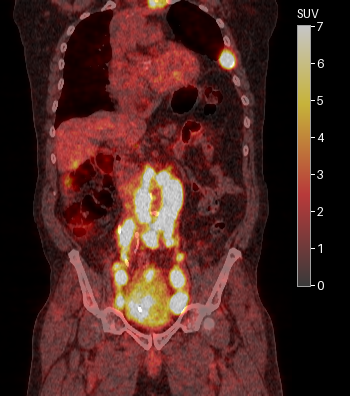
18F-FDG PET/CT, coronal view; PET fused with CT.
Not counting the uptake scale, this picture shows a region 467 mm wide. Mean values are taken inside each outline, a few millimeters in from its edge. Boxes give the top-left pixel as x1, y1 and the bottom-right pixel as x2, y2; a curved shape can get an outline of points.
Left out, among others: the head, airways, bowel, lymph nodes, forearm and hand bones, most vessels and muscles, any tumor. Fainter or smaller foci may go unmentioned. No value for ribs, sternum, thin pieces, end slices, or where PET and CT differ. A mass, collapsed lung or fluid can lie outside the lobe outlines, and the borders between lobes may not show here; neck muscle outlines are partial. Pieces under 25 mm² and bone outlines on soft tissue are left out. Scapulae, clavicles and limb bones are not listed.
The plane lies in the middle of the trunk.
Anatomy and uptake:
- Liver: x1=56 y1=99 x2=161 y2=172; SUVmean 2.1 away from the focus
- Right lower lobe: x1=54 y1=69 x2=111 y2=127; SUVmean 0.4, well below the liver
- Right middle lobe: x1=64 y1=53 x2=110 y2=83; SUVmean 0.7, well below the liver
- Left upper lobe: x1=167 y1=2 x2=222 y2=59; SUVmean 0.4, well below the liver
- Right upper lobe: x1=65 y1=11 x2=111 y2=57; SUVmean 0.5, well below the liver
- Pancreas: x1=158 y1=124 x2=175 y2=136; SUVmean 1.3, below the liver
- Stomach: x1=169 y1=84 x2=201 y2=115; SUVmean 0.4, well below the liver
- Myocardium: outline 169,43 176,43 195,56 199,66 198,76 177,89 154,91 148,81 156,86 167,86 183,79 192,70 190,60 180,53 164,53 157,57 159,49; SUVmean 1.9, similar to the liver
- Left atrium: x1=147 y1=69 x2=149 y2=76
- Right atrium: x1=109 y1=58 x2=143 y2=100; SUVmean 1.7, below the liver
- Left ventricle: x1=148 y1=53 x2=191 y2=85; SUVmean 2.4, similar to the liver
- Aorta: x1=119 y1=13 x2=143 y2=61 and x1=150 y1=184 x2=163 y2=213; SUVmean 1.7, below the liver
- Left iliac or femoral artery: x1=147 y1=227 x2=171 y2=247 and x1=174 y1=257 x2=190 y2=286 and x1=139 y1=231 x2=142 y2=237 and x1=155 y1=214 x2=158 y2=217; overlapped by the focus
- Right iliac or femoral artery: x1=121 y1=223 x2=138 y2=264 and x1=111 y1=263 x2=120 y2=275
- Left iliac or femoral vein: x1=175 y1=283 x2=188 y2=305 and x1=142 y1=229 x2=153 y2=247
- Right iliac or femoral vein: x1=113 y1=274 x2=122 y2=292
- Inferior vena cava: x1=117 y1=99 x2=135 y2=117 and x1=128 y1=165 x2=135 y2=179; SUVmean 1.5, below the liver
- Portal and splenic vein: x1=107 y1=141 x2=122 y2=145 and x1=159 y1=139 x2=167 y2=144
- Pulmonary artery: x1=136 y1=26 x2=160 y2=44; SUVmean 1.6, below the liver
- Left gluteus medius: x1=238 y1=267 x2=251 y2=305; SUVmean 1.1
- Right gluteus medius: x1=58 y1=272 x2=69 y2=299; SUVmean 1.2
- Left gluteus minimus: x1=225 y1=268 x2=240 y2=314; SUVmean 1.1
- Right gluteus minimus: x1=70 y1=267 x2=80 y2=309; SUVmean 1.4
- Left iliopsoas: x1=189 y1=251 x2=226 y2=301 and x1=209 y1=323 x2=227 y2=346; SUVmean 1.0
- Right iliopsoas: x1=82 y1=263 x2=111 y2=307 and x1=78 y1=332 x2=96 y2=348; SUVmean 1.1
- Left hip bone: outline 230,248 240,251 240,254 229,268 227,279 220,293 218,307 204,312 197,329 184,331 181,327 178,327 160,348 156,348 153,339 154,334 160,334 171,327 183,311 184,306 195,302 198,304 206,303 221,275; SUVmean 1.3
- Right hip bone: outline 71,250 76,250 78,253 80,266 83,268 83,273 90,287 92,297 97,304 97,309 102,310 110,306 118,310 130,327 146,336 150,336 150,346 146,350 127,331 122,331 121,333 104,331 100,317 84,307 77,270 68,256 68,251; SUVmean 1.4
- Right ribs: x1=101 y1=2 x2=114 y2=10 and x1=81 y1=13 x2=88 y2=20 and x1=68 y1=26 x2=73 y2=35 and x1=61 y1=43 x2=66 y2=52 and x1=59 y1=60 x2=63 y2=68 and x1=58 y1=79 x2=63 y2=89 and x1=53 y1=101 x2=57 y2=110 and x1=49 y1=126 x2=53 y2=136 and x1=51 y1=154 x2=55 y2=162
- Left ribs: x1=166 y1=0 x2=179 y2=3 and x1=199 y1=6 x2=205 y2=10 and x1=216 y1=19 x2=223 y2=27 and x1=224 y1=36 x2=229 y2=46 and x1=233 y1=75 x2=238 y2=85 and x1=241 y1=96 x2=247 y2=104 and x1=244 y1=116 x2=248 y2=127 and x1=243 y1=145 x2=247 y2=155
There is a focus of increased uptake in the chest, left of the midline, next to the left upper lobe (peak above SUV 7, the top of the scale), at x1=217 y1=49 x2=235 y2=68. There is a focus of increased uptake in the lower neck or upper chest, left of the midline, next to a left rib (peak above SUV 7, the top of the scale), at x1=146 y1=0 x2=168 y2=8. Focal uptake at the edge of the left iliac or femoral artery, at x1=176 y1=253 x2=183 y2=260: peak SUV 6.4 in this picture. A focus of increased uptake lies in the liver, at x1=73 y1=161 x2=76 y2=166; peak SUV 4.6 in this picture.
There is increased uptake at x1=112 y1=165 x2=188 y2=326 (peak above SUV 7, the top of the scale).